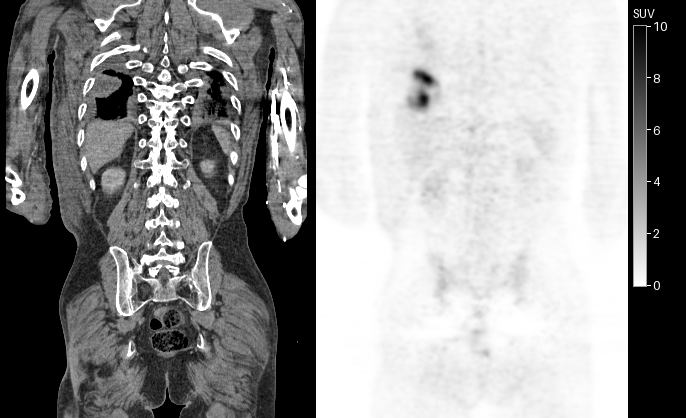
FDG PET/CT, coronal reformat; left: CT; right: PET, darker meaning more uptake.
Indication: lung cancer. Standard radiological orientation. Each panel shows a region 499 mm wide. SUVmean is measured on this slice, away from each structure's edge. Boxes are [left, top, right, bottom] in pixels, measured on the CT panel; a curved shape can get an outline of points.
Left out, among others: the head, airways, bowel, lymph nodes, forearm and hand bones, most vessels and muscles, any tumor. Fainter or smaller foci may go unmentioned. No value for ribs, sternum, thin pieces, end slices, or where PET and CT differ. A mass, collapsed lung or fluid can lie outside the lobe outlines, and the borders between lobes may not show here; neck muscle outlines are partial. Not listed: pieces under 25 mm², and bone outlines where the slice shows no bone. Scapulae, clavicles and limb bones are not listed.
The plane lies in the back part of the trunk.
Outlined structures:
Left kidney: [200, 160, 213, 172]
Right kidney: [102, 168, 123, 191]
Liver: [86, 122, 132, 170]; SUVmean 1.3
Left lower lobe: [198, 71, 227, 119]
Right lower lobe: [88, 64, 132, 119] and [107, 60, 117, 63] and [130, 107, 133, 111]
Spleen: [213, 126, 229, 152]; SUVmean 1.6
Left deep back muscles: [169, 188, 206, 244] and [169, 13, 192, 67] and [174, 74, 184, 80]; SUVmean 0.6
Right deep back muscles: [124, 190, 156, 257] and [136, 4, 161, 65]; SUVmean 0.6
Left gluteus maximus: [190, 273, 260, 404]; SUVmean 0.4
Right gluteus maximus: [68, 283, 116, 363] and [89, 368, 140, 413]; SUVmean 0.5
Left gluteus medius: [209, 248, 223, 292]; SUVmean 0.6
Right gluteus medius: [101, 253, 116, 299]; SUVmean 0.4
Left hip bone: [191, 241, 211, 309] and [197, 337, 203, 347]; SUVmean 1.3
Right hip bone: [110, 246, 131, 315] and [127, 344, 133, 354]; SUVmean 1.3
Sacrum: [130, 260, 196, 313]; SUVmean 0.8
Vertebrae (parts of 14 levels): [165, 13, 167, 22] and [164, 33, 166, 42] and [163, 44, 167, 53] and [161, 56, 168, 67] and [141, 63, 152, 71] and [178, 64, 187, 72] and [158, 70, 170, 82] and [143, 81, 185, 97] and [145, 99, 184, 116] and [147, 117, 178, 134] and [146, 133, 161, 157] and [163, 133, 177, 155] and outline 151,151 157,165 165,165 171,152 179,162 185,158 187,166 171,168 170,183 164,183 161,175 159,182 154,183 153,170 150,167 141,168 134,165 133,162 134,160 146,160 and [146, 175, 152, 185] and [171, 175, 176, 185] and [183, 181, 189, 187] and [152, 188, 172, 206] and [146, 198, 150, 206] and [173, 199, 177, 206] and [150, 209, 171, 226] and [145, 222, 148, 227] and [176, 222, 178, 225] and [155, 232, 171, 245] and [177, 242, 180, 247] and [180, 242, 182, 247] and [143, 248, 179, 264]; SUVmean 1.0
Right ribs: [102, 33, 117, 44] and outline 122,45 130,47 137,45 138,48 133,47 130,50 112,53 96,63 91,69 94,58 98,54 105,53 110,49 and [126, 59, 141, 67] and [132, 76, 145, 84] and [83, 78, 93, 93] and [136, 93, 146, 101] and [79, 103, 85, 118] and [138, 114, 146, 122] and [79, 130, 83, 144] and [139, 139, 145, 147] and [82, 156, 85, 169] and [90, 179, 93, 187]
Left ribs: outline 207,47 217,49 221,53 225,54 229,59 229,65 217,56 205,52 204,49 and [190, 61, 212, 69] and outline 221,70 229,72 234,77 236,88 225,78 and [185, 78, 201, 87] and [183, 95, 193, 103] and [230, 96, 239, 110] and [180, 116, 189, 125] and [230, 123, 238, 138] and [179, 139, 185, 147] and [230, 151, 235, 162] and [228, 173, 231, 183]
Increased uptake in the chest, right of the midline, next to the right lower lobe covers [91, 67, 122, 112] (peak above SUV 10, the top of the scale). Focal uptake in the right lower lobe, at [118, 93, 121, 96]: peak SUV 2.7 in this picture.